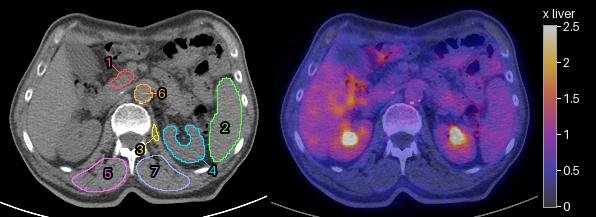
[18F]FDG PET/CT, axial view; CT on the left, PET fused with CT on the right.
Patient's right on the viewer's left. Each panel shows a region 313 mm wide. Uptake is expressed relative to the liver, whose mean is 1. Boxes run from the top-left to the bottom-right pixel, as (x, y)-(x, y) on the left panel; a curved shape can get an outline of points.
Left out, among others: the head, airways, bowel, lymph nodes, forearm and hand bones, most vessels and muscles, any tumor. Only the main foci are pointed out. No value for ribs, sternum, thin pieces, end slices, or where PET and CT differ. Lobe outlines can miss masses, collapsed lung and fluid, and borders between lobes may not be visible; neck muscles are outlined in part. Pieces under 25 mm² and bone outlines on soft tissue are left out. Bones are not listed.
Abdomen.
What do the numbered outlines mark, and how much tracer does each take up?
1: pancreas, mean uptake 0.7 times the liver's
2: spleen, mean uptake 0.8 times the liver's
3: left psoas
4: left kidney, mean uptake 1.1 times the liver's
5: right deep back muscles, mean uptake 0.3 times the liver's
6: aorta, mean uptake 0.8 times the liver's
7: left deep back muscles, mean uptake 0.3 times the liver's
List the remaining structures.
Gallbladder: (66, 40)-(99, 76); mean uptake 0.5 times the liver's
Right kidney: (59, 119)-(101, 161); mean uptake 1.9 times the liver's
Liver: (27, 45)-(81, 158) and (75, 35)-(93, 43); here 1.1 times the whole liver's mean
Inferior vena cava: (112, 92)-(118, 98)
Right psoas: (103, 122)-(110, 142)
On PET there is increased uptake at (179, 127)-(192, 144), in or next to the left kidney (peak above 2.5 times the liver's mean, the top of the scale). Increased uptake in or close to the right kidney lies at (71, 131)-(86, 144); peak above 2.5 times the liver's mean, the top of the scale.